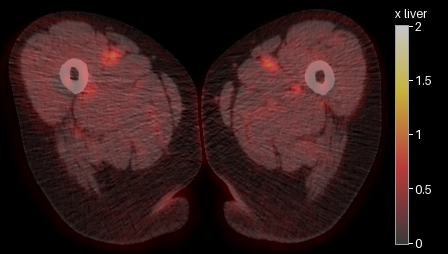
18F-FDG PET/CT, transverse slice; PET fused with CT.
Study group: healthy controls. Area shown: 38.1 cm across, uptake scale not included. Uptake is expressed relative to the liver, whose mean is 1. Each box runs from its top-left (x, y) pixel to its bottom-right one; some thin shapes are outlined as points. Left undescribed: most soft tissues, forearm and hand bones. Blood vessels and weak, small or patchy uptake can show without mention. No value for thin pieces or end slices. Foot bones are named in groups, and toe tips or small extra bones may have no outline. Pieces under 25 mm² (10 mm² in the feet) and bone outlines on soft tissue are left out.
Thigh level.
Left femur (305, 60) to (333, 94): mean uptake 0.2 times the liver's. Right femur, (60, 58) to (88, 93), mean uptake 0.3 times the liver's.